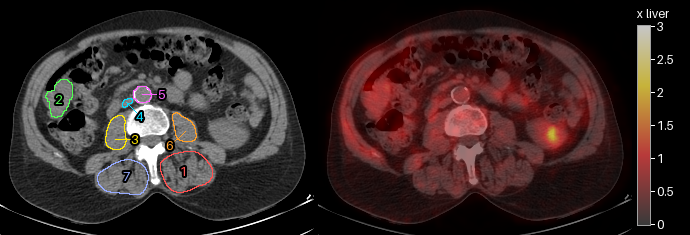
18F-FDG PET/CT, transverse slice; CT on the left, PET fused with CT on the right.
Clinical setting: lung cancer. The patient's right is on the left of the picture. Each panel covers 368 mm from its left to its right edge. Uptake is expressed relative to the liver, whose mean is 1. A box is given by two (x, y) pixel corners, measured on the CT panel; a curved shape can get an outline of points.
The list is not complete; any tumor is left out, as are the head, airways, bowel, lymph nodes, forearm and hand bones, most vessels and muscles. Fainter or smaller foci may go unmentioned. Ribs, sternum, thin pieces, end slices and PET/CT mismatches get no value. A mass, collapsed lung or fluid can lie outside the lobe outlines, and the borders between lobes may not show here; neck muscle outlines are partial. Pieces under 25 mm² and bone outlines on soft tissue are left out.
Abdominal level.
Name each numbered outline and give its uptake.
1: left paraspinal muscles, about 0.3 x liver
2: liver, mean uptake on this slice 0.9 times the whole liver's mean
3: right psoas muscle, about 0.7 x liver
4: IVC
5: aorta, about 0.7 x liver
6: left psoas muscle, about 0.5 x liver
7: right paraspinal muscles, about 0.4 x liver
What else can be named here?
Left kidney: (208, 118)-(249, 148)
Vertebra: (127, 106)-(168, 136) and (139, 145)-(163, 183); about 0.7 x liver
On PET there is increased uptake at (231, 130)-(235, 138), in or next to the left kidney (up to 2.1 x liver).